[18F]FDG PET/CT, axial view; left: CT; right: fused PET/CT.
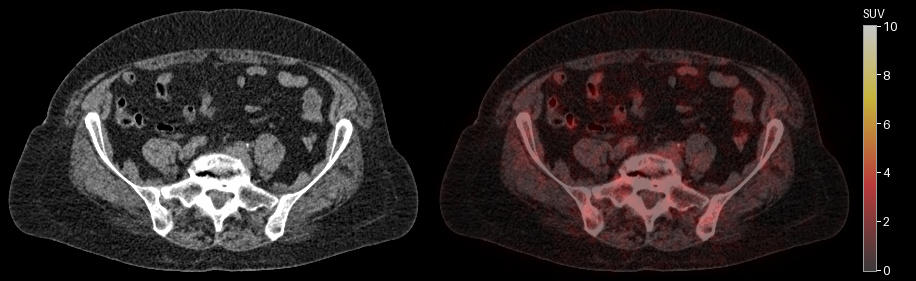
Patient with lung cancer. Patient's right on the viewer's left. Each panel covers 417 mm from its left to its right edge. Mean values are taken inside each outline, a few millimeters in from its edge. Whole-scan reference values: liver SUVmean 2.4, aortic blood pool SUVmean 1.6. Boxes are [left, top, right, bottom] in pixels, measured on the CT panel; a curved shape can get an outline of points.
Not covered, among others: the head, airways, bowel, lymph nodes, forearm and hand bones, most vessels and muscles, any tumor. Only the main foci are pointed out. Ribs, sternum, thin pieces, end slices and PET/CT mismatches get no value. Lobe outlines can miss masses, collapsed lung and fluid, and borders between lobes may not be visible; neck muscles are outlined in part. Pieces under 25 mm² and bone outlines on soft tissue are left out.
The slice passes through the pelvis.
On this slice:
- Left iliac artery: [236, 141, 251, 149]
- Right iliac artery: [190, 137, 206, 146]
- Left iliac vein: [225, 146, 252, 166]
- Right iliac vein: [179, 144, 195, 159]
- Left deep back muscles: [222, 221, 260, 249]; SUVmean 0.6
- Right deep back muscles: [175, 220, 211, 248]; SUVmean 0.8
- Left gluteus maximus: [298, 226, 314, 236]
- Right gluteus maximus: [107, 214, 148, 236]
- Left gluteus medius: outline 352,140 357,140 361,157 360,179 354,191 303,225 290,226 293,207 335,168; SUVmean 0.7
- Right gluteus medius: outline 78,137 86,141 110,177 140,198 148,210 148,219 138,219 120,206 82,191 73,183 68,164 73,140; SUVmean 0.7
- Left psoas: [253, 135, 283, 171]; SUVmean 0.8
- Left iliacus: outline 330,130 331,151 323,166 303,185 284,191 279,184 294,180 324,154; SUVmean 0.6
- Right psoas: [144, 138, 177, 168]; SUVmean 0.9
- Right iliacus: [122, 163, 154, 183]
- Left ilium: outline 340,119 351,123 351,135 344,150 321,178 293,203 281,236 269,239 265,228 282,197 305,188 328,162; SUVmean 1.6
- Right ilium: outline 90,111 95,111 98,116 104,150 110,161 137,185 158,189 159,205 169,212 172,220 172,228 166,236 160,236 154,230 144,200 97,153 85,125 85,116; SUVmean 1.6
- Sacrum: [160, 172, 278, 230]; SUVmean 1.5
- Vertebra: [194, 154, 242, 171]; SUVmean 1.6